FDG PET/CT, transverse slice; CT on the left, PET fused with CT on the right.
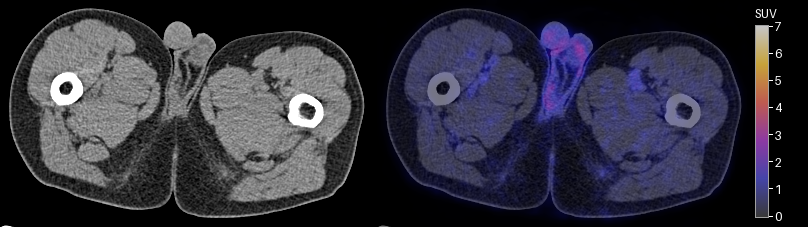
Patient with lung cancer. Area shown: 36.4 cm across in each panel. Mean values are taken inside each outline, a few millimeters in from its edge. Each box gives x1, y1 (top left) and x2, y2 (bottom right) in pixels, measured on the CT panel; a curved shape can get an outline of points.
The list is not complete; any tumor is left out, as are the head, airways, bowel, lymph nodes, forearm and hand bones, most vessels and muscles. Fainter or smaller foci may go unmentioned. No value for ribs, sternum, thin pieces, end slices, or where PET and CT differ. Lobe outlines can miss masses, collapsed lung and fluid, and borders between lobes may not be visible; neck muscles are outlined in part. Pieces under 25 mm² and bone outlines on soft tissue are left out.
Level of the upper thighs, below the pelvic bones.
| Structure | Location | Uptake |
|---|---|---|
| left gluteus maximus | x1=237 y1=140 x2=322 y2=199 | mean SUV 0.5 |
| right gluteus maximus | x1=43 y1=117 x2=100 y2=180 | mean SUV 0.5 |
| left femur | x1=288 y1=94 x2=323 y2=127 | mean SUV 0.4 |
| right femur | x1=50 y1=72 x2=82 y2=105 | mean SUV 0.3 |